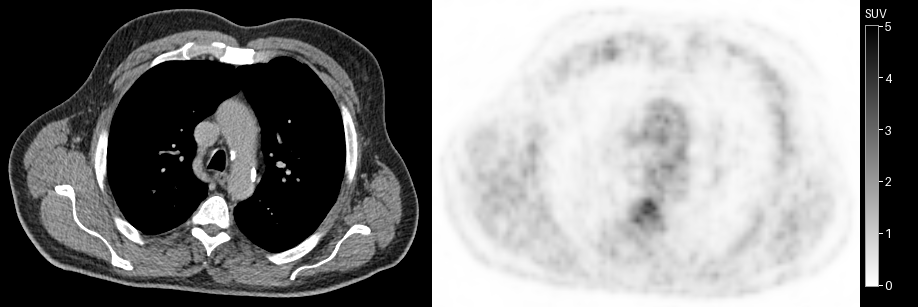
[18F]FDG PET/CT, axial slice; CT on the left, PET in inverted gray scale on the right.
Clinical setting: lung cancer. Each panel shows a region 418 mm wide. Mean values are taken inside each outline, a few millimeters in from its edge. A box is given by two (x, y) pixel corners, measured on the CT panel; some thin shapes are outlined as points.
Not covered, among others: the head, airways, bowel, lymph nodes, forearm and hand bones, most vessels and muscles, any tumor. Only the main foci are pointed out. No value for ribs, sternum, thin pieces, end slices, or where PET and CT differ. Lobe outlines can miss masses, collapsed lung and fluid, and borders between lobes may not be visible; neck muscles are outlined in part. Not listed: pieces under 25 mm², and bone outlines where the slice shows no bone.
Chest.
Outlined structures:
- Left lower lobe: (235, 188)-(327, 252); SUVmean 0.3
- Left upper lobe: (236, 59)-(344, 209); SUVmean 0.3
- Right upper lobe: (107, 60)-(238, 233); SUVmean 0.3
- Aorta: (216, 100)-(257, 199); SUVmean 1.5
- Left deep back muscles: (214, 245)-(247, 271); SUVmean 0.8
- Right deep back muscles: (168, 240)-(204, 266); SUVmean 0.9
- Left scapula: outline (358, 224) (366, 226) (369, 232) (350, 234) (341, 242) (330, 259) (308, 269) (302, 268) (291, 278) (297, 269) (309, 264) (315, 265) (329, 257) (350, 228)
- Right scapula: outline (60, 185) (69, 185) (72, 188) (75, 214) (80, 223) (102, 237) (119, 257) (127, 260) (130, 269) (112, 263) (111, 252) (104, 241) (77, 223) (71, 199) (55, 189)
- Sternum: (219, 46)-(255, 64)
- Vertebra: (195, 196)-(227, 227) and outline (195, 228) (210, 237) (223, 233) (229, 239) (219, 242) (208, 253) (202, 240) (193, 235); SUVmean 2.7
- Right ribs: (150, 48)-(186, 67) and (96, 133)-(106, 190) and (116, 219)-(143, 244)
- Left ribs: (342, 106)-(355, 181) and outline (313, 236) (318, 236) (314, 246) (297, 258) (284, 262) (275, 262) (268, 258) (292, 250)